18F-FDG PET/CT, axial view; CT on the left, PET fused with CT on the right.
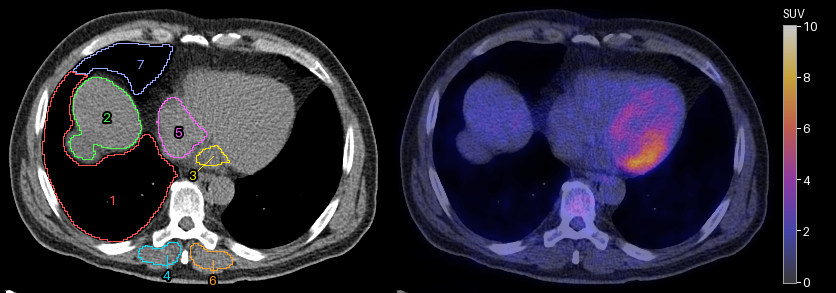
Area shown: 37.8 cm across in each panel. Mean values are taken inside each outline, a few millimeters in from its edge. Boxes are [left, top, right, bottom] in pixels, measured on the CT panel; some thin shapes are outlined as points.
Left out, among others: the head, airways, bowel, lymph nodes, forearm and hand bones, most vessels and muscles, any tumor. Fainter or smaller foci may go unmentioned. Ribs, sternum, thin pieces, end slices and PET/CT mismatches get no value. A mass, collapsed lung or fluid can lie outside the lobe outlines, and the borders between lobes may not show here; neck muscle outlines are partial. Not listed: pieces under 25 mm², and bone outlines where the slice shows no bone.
Level of the lung bases and upper abdomen.
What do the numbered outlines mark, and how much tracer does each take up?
1: right lower lobe, SUVmean 0.5
2: liver, SUVmean 1.9
3: left atrium
4: right deep back muscles, SUVmean 1.0
5: right atrium, SUVmean 1.5
6: left deep back muscles, SUVmean 1.0
7: right middle lobe, SUVmean 0.2
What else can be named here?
Left lower lobe: [222, 86, 341, 247]; SUVmean 0.4
Left upper lobe: [284, 58, 290, 65]
Myocardium: outline 265,81 277,81 292,92 294,122 286,142 270,162 257,170 238,170 230,161 252,160 273,144 287,116 287,95 275,88 262,91 253,98 243,116 222,131 215,142 210,131 245,92; SUVmean 3.9
Left ventricle: [216, 89, 287, 160]; SUVmean 3.4
Right ventricle: [179, 72, 267, 131]; SUVmean 1.6
Aorta: [208, 177, 233, 205]; SUVmean 1.4
Vertebrae (parts of two levels): [153, 183, 217, 248] and [182, 251, 187, 262]; SUVmean 2.2
Right ribs: [36, 92, 47, 133] and outline 39,169 44,172 49,181 58,203 56,213 60,217 54,213 42,188 and [99, 242, 135, 253]
Left ribs: [310, 61, 330, 82] and [342, 129, 352, 174] and outline 333,201 337,201 337,205 326,224 304,244 310,237 311,226 and [229, 241, 261, 259]